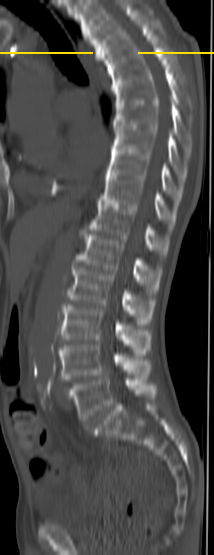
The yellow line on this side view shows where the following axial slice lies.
Level: T5.
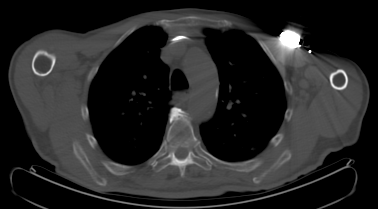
CT, axial slice, bone window.
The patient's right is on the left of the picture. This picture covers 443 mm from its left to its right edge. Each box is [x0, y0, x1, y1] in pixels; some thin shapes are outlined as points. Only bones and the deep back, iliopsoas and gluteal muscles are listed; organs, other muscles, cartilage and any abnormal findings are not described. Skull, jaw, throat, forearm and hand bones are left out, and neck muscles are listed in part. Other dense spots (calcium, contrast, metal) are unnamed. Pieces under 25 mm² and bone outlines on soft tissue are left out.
[{"structure": "T5 vertebra", "location": "[167, 120, 195, 146] and [179, 165, 185, 175]"}, {"structure": "part of T6", "location": "outline 170,145 177,146 173,153 178,160 185,159 190,150 206,161 210,169 189,163 170,164 155,171 153,166 168,155"}, {"structure": "left 2nd rib", "location": "[259, 40, 275, 62]"}, {"structure": "left 3rd rib", "location": "[284, 81, 291, 93]"}, {"structure": "left 4th rib", "location": "[285, 109, 291, 120]"}, {"structure": "left 5th rib", "location": "[271, 134, 282, 146]"}, {"structure": "left 6th rib", "location": "outline 198,142 205,152 224,162 240,163 255,159 261,162 249,171 214,168 196,152 195,145"}, {"structure": "right 2nd rib", "location": "[115, 28, 134, 45]"}, {"structure": "right 3rd rib", "location": "[88, 67, 96, 81]"}, {"structure": "right 4th rib", "location": "[82, 106, 87, 120]"}, {"structure": "right 5th rib", "location": "[87, 134, 96, 148]"}, {"structure": "right 6th rib", "location": "[103, 162, 130, 174] and [149, 142, 167, 165]"}, {"structure": "sternum", "location": "[166, 16, 217, 27]"}, {"structure": "left humerus", "location": "[329, 69, 347, 89]"}, {"structure": "right humerus", "location": "[32, 50, 55, 76]"}, {"structure": "left scapula", "location": "outline 285,149 290,150 290,157 279,166 269,170 258,182 255,182 254,177 268,170"}, {"structure": "right scapula", "location": "outline 75,140 83,148 97,174 105,179 105,184 99,184 76,156 73,146"}, {"structure": "left deep back muscles", "location": "[187, 166, 207, 179]"}, {"structure": "right deep back muscles", "location": "[152, 167, 177, 181]"}]